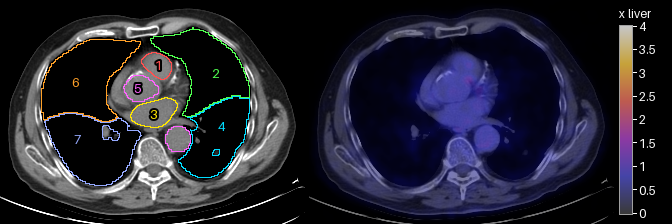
[18F]FDG PET/CT, transverse slice; left: CT; right: fused PET/CT.
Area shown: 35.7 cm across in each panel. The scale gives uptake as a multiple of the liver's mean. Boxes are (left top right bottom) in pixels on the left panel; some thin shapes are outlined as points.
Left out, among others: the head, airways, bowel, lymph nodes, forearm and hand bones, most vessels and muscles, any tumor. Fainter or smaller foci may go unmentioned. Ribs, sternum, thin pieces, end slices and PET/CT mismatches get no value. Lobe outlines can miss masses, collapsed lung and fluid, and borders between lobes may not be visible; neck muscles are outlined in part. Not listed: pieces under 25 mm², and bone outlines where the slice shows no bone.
Thoracic level.
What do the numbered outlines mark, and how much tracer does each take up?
1: right ventricle, mean uptake 0.7 times the liver's
2: left upper lobe, mean uptake 0.2 times the liver's
3: left atrium, mean uptake 0.8 times the liver's
4: left lower lobe, mean uptake 0.2 times the liver's
5: aorta, mean uptake 0.8 times the liver's
6: right middle lobe, mean uptake 0.2 times the liver's
7: right lower lobe, mean uptake 0.2 times the liver's
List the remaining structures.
Myocardium: (172 82 180 88)
Right atrium: (108 71 124 103); mean uptake 0.7 times the liver's
Left deep back muscles: (158 183 191 199); mean uptake 0.3 times the liver's
Right deep back muscles: (121 185 149 202); mean uptake 0.3 times the liver's
Left scapula: (242 121 277 160)
Right scapula: outline 28,146 33,147 39,153 39,160 42,164 54,169 58,175 52,175 44,167 36,163 25,150
Sternum: (127 26 159 37)
Vertebrae (parts of two levels): (137 137 168 167) and (138 173 170 185) and (150 185 156 199); mean uptake 0.7 times the liver's
Right ribs: (37 66 46 87) and (35 108 41 124) and (43 135 52 151) and (57 162 77 187) and (107 169 138 191)
Left ribs: (213 32 234 48) and (245 68 254 85) and (250 97 256 111) and (247 121 253 137) and (222 154 241 179)